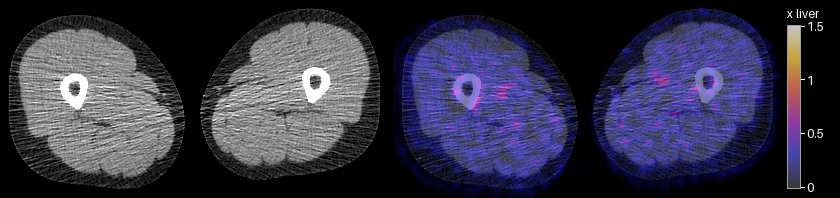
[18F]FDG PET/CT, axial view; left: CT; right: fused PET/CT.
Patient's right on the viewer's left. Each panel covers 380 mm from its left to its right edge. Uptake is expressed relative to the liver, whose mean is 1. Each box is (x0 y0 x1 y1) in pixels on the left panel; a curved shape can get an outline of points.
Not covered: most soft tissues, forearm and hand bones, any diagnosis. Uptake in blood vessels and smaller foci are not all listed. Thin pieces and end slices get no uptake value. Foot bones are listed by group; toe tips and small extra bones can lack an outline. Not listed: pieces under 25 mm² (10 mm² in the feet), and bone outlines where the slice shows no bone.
Thigh level.
Structures:
Left femur: (302 66 330 103); mean uptake 0.3 times the liver's
Right femur: (60 73 88 109); mean uptake 0.2 times the liver's